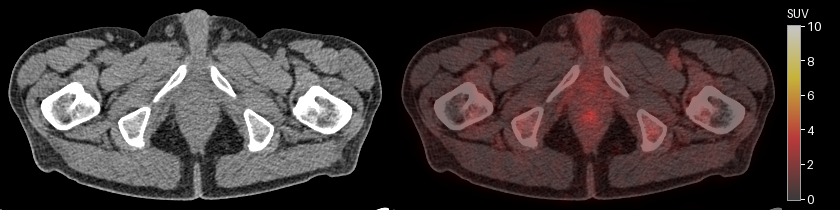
PET/CT with FDG, axial view; CT on the left, PET fused with CT on the right.
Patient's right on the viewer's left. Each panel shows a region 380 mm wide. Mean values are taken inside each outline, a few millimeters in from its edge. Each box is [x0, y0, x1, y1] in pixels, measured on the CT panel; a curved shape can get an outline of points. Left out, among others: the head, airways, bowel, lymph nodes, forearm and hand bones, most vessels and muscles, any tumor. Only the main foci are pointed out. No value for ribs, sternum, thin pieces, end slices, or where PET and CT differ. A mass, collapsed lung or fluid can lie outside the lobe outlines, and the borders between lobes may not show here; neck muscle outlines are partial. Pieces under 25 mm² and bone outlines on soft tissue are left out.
The slice passes through the pelvis.
Outlined structures:
Left gluteus maximus: [217, 142, 339, 186]; SUVmean about 0.7
Right gluteus maximus: [54, 139, 177, 186]; SUVmean about 0.7
Left iliopsoas: [295, 65, 316, 87]; SUVmean about 1.1
Right iliopsoas: [75, 65, 96, 84]; SUVmean about 1.0
Left ischium: [242, 110, 273, 150]; SUVmean about 1.7
Left inferior pubic (ischiopubic) ramus: [209, 65, 234, 101]; SUVmean about 1.1
Right ischium: [118, 105, 150, 147]; SUVmean about 1.5
Right pubic bone: outline 180,65 185,65 182,80 160,96 159,100 154,101 155,96 168,83 172,74
Left femur: [294, 86, 352, 133]; SUVmean about 0.8
Right femur: [41, 82, 98, 129]; SUVmean about 0.8